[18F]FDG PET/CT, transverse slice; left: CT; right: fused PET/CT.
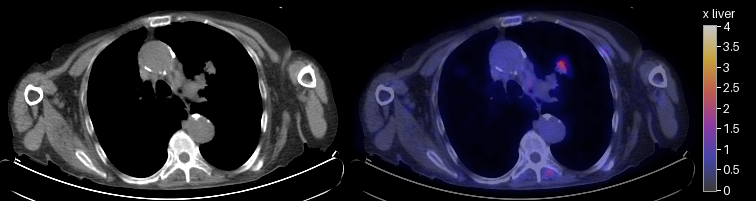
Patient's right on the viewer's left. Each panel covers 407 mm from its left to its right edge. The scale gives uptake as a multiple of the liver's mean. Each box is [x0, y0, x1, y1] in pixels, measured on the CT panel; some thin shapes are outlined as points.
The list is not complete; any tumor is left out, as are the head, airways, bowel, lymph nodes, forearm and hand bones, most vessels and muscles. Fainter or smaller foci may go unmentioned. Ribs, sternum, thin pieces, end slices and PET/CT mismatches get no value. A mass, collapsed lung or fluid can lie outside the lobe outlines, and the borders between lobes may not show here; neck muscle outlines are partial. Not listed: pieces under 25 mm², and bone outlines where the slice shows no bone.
Chest.
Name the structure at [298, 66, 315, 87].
Left humerus, about 0.4 x liver.
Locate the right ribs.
At [88, 41, 109, 68] and [86, 118, 92, 134] and [97, 145, 106, 163] and outline 168,151 172,155 171,163 155,180 144,183 127,181 127,179 132,177 145,178 158,172 167,160.
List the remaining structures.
Vertebrae (parts of two levels): [169, 131, 191, 149] and outline 191,142 194,156 206,164 210,172 195,166 188,169 177,167 162,178 162,173 174,160 174,151 and [184, 169, 188, 181]
Right scapula: [76, 149, 104, 175]
Right humerus: [24, 85, 42, 104]; about 0.4 x liver
Left ribs: [245, 46, 259, 63] and [259, 82, 265, 99] and [261, 113, 266, 131] and [236, 148, 259, 172] and [197, 150, 202, 160]
Sternum: [149, 16, 170, 26]
Upper lobe of the right lung: [87, 27, 172, 157]; about 0.2 x liver
Lower lobe of the right lung: [110, 103, 185, 176]; about 0.1 x liver
Right paraspinal muscles: [165, 170, 183, 182]
Left paraspinal muscles: [191, 170, 212, 182]
Left scapula: [253, 160, 262, 168]
Upper lobe of the left lung: [156, 22, 258, 108]; about 0.1 x liver
Lower lobe of the left lung: [192, 90, 261, 169]; about 0.1 x liver
Aorta: [141, 41, 172, 71] and [184, 117, 215, 143]; about 0.7 x liver
Focal uptake in the left lung field, in or next to the upper lobe of the left lung, at [207, 59, 216, 69]: up to 2.1 x liver.